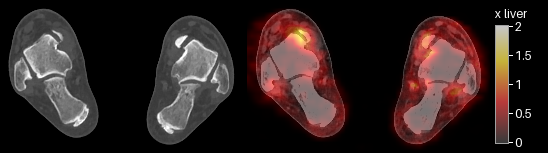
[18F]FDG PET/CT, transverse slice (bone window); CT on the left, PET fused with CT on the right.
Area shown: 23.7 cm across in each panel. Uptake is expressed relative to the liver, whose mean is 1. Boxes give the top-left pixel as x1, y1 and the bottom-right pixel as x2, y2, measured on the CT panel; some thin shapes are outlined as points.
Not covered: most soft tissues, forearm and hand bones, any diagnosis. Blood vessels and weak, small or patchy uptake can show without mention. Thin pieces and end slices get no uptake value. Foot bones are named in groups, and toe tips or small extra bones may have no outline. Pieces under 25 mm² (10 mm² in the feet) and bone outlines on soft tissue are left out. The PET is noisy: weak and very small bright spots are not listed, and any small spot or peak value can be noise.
The slice passes through the ankles or feet.
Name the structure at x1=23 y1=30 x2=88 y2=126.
Right tarsal bones, mean uptake 0.3 times the liver's.
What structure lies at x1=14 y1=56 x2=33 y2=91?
Right fibula, mean uptake 0.3 times the liver's.
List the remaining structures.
Right tibia: x1=52 y1=30 x2=63 y2=40
Left fibula: x1=209 y1=62 x2=229 y2=92; mean uptake 0.2 times the liver's
Left tibia: x1=175 y1=35 x2=188 y2=48
Left tarsal bones: x1=157 y1=38 x2=217 y2=134; mean uptake 0.2 times the liver's